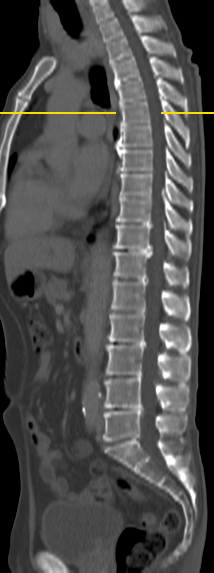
The yellow line on this side view shows where the following axial slice lies.
The line runs through the body of T6.
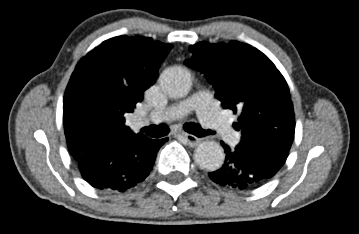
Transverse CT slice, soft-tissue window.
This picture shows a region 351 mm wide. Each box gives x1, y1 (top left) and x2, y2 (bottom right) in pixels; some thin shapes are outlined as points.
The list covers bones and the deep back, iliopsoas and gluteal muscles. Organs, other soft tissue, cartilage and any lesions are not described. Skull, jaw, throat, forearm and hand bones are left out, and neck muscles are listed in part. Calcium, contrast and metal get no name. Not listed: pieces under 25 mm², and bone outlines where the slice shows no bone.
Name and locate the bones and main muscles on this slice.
The T6 vertebra is at x1=158 y1=142 x2=189 y2=174 and x1=157 y1=178 x2=196 y2=198. Left 3rd rib: x1=249 y1=42 x2=293 y2=90. Left 4th rib: x1=295 y1=122 x2=300 y2=145. Left 5th rib at x1=286 y1=154 x2=296 y2=168. Left 6th rib at x1=247 y1=180 x2=277 y2=201. The right 3rd rib is at x1=86 y1=29 x2=125 y2=51. Right 4th rib at x1=57 y1=97 x2=62 y2=130. Right 5th rib at x1=61 y1=148 x2=69 y2=168. The right 6th rib is at x1=75 y1=178 x2=97 y2=198. Sternum at x1=168 y1=31 x2=197 y2=43. Left scapula at outline 315,146 321,146 323,149 309,160 302,180 276,204 272,205 277,197 287,192 299,180 308,153. Right scapula: outline 37,130 43,131 46,136 49,146 48,158 51,166 73,191 73,195 51,170 47,162 46,147 34,135. Left deep back muscles at x1=181 y1=191 x2=214 y2=210. The right deep back muscles are at x1=140 y1=192 x2=171 y2=211.